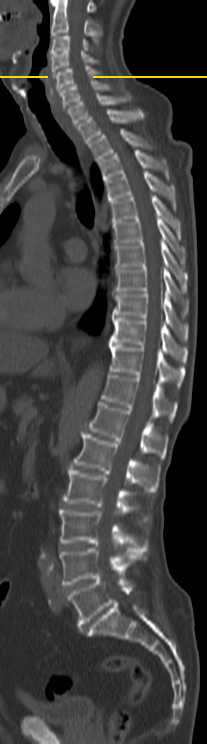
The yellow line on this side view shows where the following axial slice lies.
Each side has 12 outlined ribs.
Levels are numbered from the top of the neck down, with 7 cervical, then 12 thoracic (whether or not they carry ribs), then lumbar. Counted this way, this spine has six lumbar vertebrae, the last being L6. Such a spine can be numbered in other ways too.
The line runs through the body of C5.
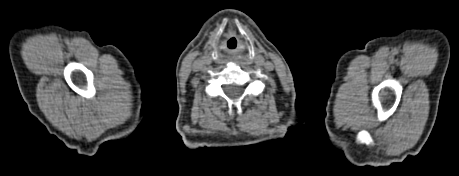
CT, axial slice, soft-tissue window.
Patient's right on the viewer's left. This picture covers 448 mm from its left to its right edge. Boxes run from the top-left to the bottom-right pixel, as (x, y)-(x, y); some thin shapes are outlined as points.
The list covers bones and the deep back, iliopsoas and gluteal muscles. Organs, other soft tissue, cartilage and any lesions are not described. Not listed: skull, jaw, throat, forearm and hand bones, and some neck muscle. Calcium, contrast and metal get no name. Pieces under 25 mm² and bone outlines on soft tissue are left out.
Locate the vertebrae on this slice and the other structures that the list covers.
Labeled structures:
C5 vertebra: outline (230, 65) (248, 73) (244, 83) (220, 85) (230, 100) (236, 101) (253, 82) (260, 81) (264, 85) (260, 92) (246, 93) (241, 98) (240, 112) (233, 103) (230, 113) (224, 96) (213, 96) (206, 90) (209, 81) (217, 78) (209, 72) (221, 72) and (254, 71)-(266, 77)
Left humerus: (372, 78)-(401, 120)
Right humerus: (63, 62)-(95, 98)
Left scapula: (357, 132)-(371, 144)